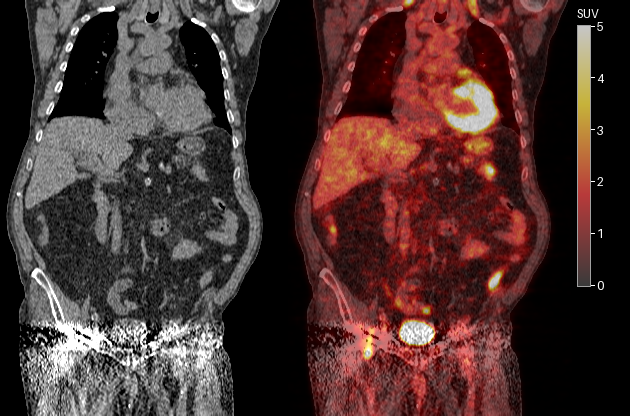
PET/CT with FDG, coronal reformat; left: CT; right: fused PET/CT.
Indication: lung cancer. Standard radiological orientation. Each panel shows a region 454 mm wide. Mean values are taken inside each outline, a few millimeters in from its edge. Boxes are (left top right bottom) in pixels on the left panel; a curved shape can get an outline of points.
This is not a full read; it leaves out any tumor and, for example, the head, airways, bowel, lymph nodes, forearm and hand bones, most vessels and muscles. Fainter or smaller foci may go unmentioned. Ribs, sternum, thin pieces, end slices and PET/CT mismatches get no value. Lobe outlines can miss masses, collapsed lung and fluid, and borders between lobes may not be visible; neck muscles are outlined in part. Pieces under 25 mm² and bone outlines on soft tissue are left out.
The plane lies in the middle of the trunk.
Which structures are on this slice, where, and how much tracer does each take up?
Bladder (111 320 145 344): peak above the display maximum of SUV 5. The liver is at (24 116 132 209), mean SUV 2.2. Lower lobe of the right lung, (49 105 103 119), mean SUV 0.4, well below the liver. Middle lobe of the right lung (57 66 103 110): mean SUV 0.6, well below the liver. The upper lobe of the left lung is at (180 22 229 130), mean SUV 0.7, well below the liver. Upper lobe of the right lung, (68 13 117 70), mean SUV 0.6, well below the liver. Pancreas, (171 156 187 168), mean SUV 1.9, similar to the liver. Stomach with its contents (176 137 204 156): mean SUV 2.6, above the liver. Left lobe of the thyroid, (159 2 168 23), mean SUV 1.1, below the liver. Right lobe of the thyroid at (137 0 146 20). The heart muscle is at outline 179,81 192,82 197,86 201,90 205,104 210,112 207,123 190,132 167,130 155,121 155,112 163,120 174,126 189,126 200,117 197,97 192,91 188,89 167,91 172,84, above the display maximum of SUV 5. Right atrium (107 84 150 130): mean SUV 1.4, below the liver. The left ventricle is at (151 90 199 125), mean SUV 3.9, above the liver. Aorta (139 34 168 55) and (141 84 157 98) and (139 77 146 81): mean SUV 1.7, below the liver. The left external iliac or femoral artery is at (170 322 177 329). Right external iliac artery: (92 313 98 321). Right external iliac vein at (94 320 99 325). IVC, (111 202 121 252) and (108 122 131 140), mean SUV 1.8, below the liver. Portal or splenic vein (83 154 119 175) and (165 165 170 173): mean SUV 1.8, below the liver. The pulmonary artery is at (136 52 170 74), mean SUV 1.8, below the liver. Right gluteus medius (29 294 39 319): mean SUV 0.7. The right gluteus minimus is at (36 285 50 323), mean SUV 0.8. Right iliopsoas muscle, (52 285 86 323), mean SUV 0.9. The left pubis is at outline 147,343 154,343 152,353 147,357 143,357 141,363 137,361 134,364 133,356 135,356 139,362 145,353 144,345. Right pelvic bone, outline 35,268 42,270 46,277 56,296 64,321 73,326 88,328 92,332 98,332 103,335 117,354 122,352 127,354 128,364 123,364 113,355 102,351 101,348 93,348 92,346 89,348 75,348 74,346 70,348 67,344 67,335 61,333 56,327 56,320 46,290 41,284 38,284 31,274, mean SUV 1.5. The left humerus is at (231 0 260 12), mean SUV 0.5. Right ribs: (98 7 114 12) and (81 15 88 21) and (71 28 77 35) and (66 43 72 51) and (60 62 65 70) and (55 82 61 93) and (46 103 53 113) and (36 131 41 141) and (26 159 31 168). Left ribs at (191 19 205 27) and (212 34 217 42) and (219 51 224 59) and (222 69 227 78) and (224 90 229 98) and (227 111 232 121) and (232 137 237 147) and (233 167 238 177).
There is a focus of increased uptake in the lower neck, right of the midline (peak above the display maximum of SUV 5), at (116 0 124 5). Focal uptake in the lower neck, left of the midline, at (181 0 187 5): SUV up to 3.9 here. A focus of increased uptake lies in the chest, left of the midline, at (170 69 181 76); SUV up to 3.7 here. Focal uptake in the lower neck or upper chest, left of the midline, at (184 9 187 14): SUV up to 3.3 here.
There is increased uptake outside the named organs at (201 274 212 288), (199 167 205 173) and (136 309 139 312) (highest among them: peak above the display maximum of SUV 5). Uptake is also increased at (76 347 82 357) (peak above the display maximum of SUV 5).